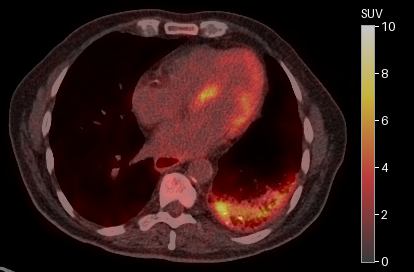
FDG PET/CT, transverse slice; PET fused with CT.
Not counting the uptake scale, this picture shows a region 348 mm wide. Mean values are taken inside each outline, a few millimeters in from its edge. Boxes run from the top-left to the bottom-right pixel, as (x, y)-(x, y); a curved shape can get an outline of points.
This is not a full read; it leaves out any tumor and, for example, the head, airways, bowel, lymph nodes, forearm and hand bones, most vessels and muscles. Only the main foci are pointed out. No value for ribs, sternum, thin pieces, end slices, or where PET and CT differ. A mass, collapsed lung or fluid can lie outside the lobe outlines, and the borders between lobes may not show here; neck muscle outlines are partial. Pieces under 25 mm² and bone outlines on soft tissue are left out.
Chest.
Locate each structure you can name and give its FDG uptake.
Left lower lobe, (218, 148)-(298, 182), SUVmean 0.5. Right lower lobe, (59, 133)-(158, 224), SUVmean 0.7. The right middle lobe is at (49, 34)-(182, 180), SUVmean 0.4. The left upper lobe is at (236, 56)-(301, 158), SUVmean 0.5. The right upper lobe is at (118, 81)-(122, 91). Myocardium, outline (234, 48) (245, 48) (258, 56) (265, 71) (265, 86) (255, 117) (244, 129) (228, 135) (225, 130) (242, 117) (256, 92) (257, 70) (250, 58) (237, 55) (226, 61) (209, 90) (190, 101) (188, 96) (216, 62), SUVmean 3.2. Left atrium, (153, 110)-(224, 157), SUVmean 2.0. Right atrium, (131, 74)-(182, 124), SUVmean 1.7. The left ventricle is at (190, 56)-(256, 129), SUVmean 2.8. Right ventricle (165, 45)-(232, 98): SUVmean 1.6. Aorta, (188, 159)-(213, 183), SUVmean 1.7. The left deep back muscles are at (177, 225)-(222, 249), SUVmean 1.0. Right deep back muscles (130, 225)-(169, 244): SUVmean 1.0. Sternum: (163, 21)-(198, 34). The vertebrae (parts of two levels) are at (160, 173)-(195, 207) and (140, 211)-(199, 229) and (170, 231)-(175, 249), SUVmean 2.5. Right ribs: (51, 70)-(65, 95) and (42, 113)-(50, 135) and (46, 150)-(53, 173) and (59, 191)-(73, 217) and (100, 225)-(124, 234). Left ribs at (282, 65)-(301, 100) and (305, 119)-(312, 143) and (302, 151)-(309, 173) and (287, 187)-(301, 214) and (231, 230)-(267, 243).
Increased uptake in the chest, left of the midline covers (211, 178)-(293, 226) (peak SUV 8.2 in this picture).